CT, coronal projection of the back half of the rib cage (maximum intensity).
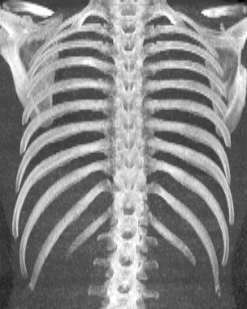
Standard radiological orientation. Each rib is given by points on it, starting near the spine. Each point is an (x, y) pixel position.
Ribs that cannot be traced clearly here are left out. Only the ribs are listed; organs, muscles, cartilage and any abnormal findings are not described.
Right rib 1: (97, 5) (78, 22)
Right rib 2: (99, 15)
Right rib 3: (99, 28) (78, 31)
Right rib 4: (99, 45) (78, 42)
Right rib 5: (99, 64) (78, 61) (57, 65)
Right rib 6: (99, 84) (78, 83) (57, 87)
Right rib 7: (98, 105) (78, 105) (57, 111)
Right rib 8: (99, 125) (78, 127) (57, 133)
Right rib 9: (99, 146) (79, 150) (58, 159)
Right rib 10: (100, 165) (80, 173) (59, 186)
Right rib 11: (101, 187) (79, 207) (58, 230)
Right rib 12: (100, 220) (78, 241)
Left rib 1: (157, 5)
Left rib 2: (157, 15) (179, 13) (198, 29)
Left rib 3: (157, 29) (198, 38)
Left rib 4: (157, 47) (178, 44) (199, 51)
Left rib 5: (157, 66) (178, 64) (199, 68)
Left rib 6: (157, 85) (178, 82) (199, 87)
Left rib 7: (157, 105) (178, 104) (198, 109)
Left rib 8: (157, 124) (178, 127) (199, 134)
Left rib 9: (158, 144) (179, 151) (200, 160)
Left rib 10: (159, 165) (180, 175) (201, 189)
Left rib 11: (159, 190) (179, 207) (199, 229)
Left rib 12: (158, 226) (178, 243)